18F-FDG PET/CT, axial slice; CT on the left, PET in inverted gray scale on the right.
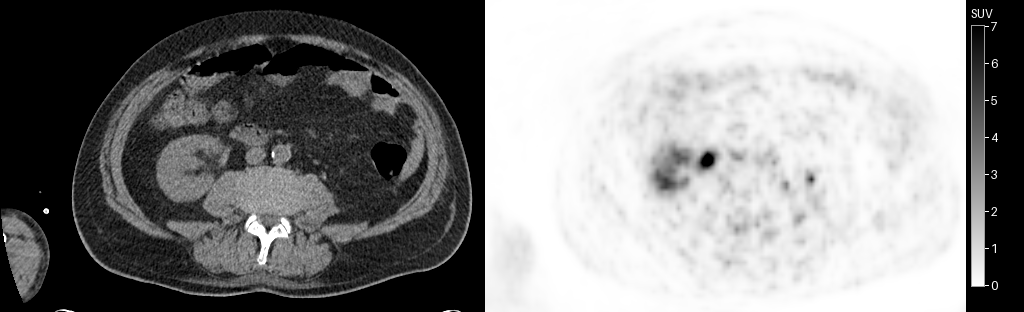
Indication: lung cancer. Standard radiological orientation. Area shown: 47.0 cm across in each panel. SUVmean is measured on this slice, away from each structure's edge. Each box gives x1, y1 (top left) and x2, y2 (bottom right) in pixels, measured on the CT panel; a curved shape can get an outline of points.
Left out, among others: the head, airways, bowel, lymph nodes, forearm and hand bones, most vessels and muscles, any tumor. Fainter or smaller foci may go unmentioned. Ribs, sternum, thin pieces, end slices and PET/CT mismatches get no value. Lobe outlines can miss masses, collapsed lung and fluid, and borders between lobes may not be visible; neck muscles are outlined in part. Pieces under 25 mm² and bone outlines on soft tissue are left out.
Abdomen.
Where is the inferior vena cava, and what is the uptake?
At x1=246 y1=147 x2=265 y2=163; SUVmean 2.3.
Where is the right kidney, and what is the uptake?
At x1=157 y1=135 x2=222 y2=201; SUVmean 2.6.
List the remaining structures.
Vertebrae (parts of two levels): x1=244 y1=215 x2=255 y2=228 and x1=281 y1=218 x2=291 y2=233 and outline 255,221 263,227 265,235 269,235 273,227 279,224 286,232 286,236 275,237 269,243 264,263 258,262 261,240 257,234 249,231 250,224
Right psoas: x1=203 y1=172 x2=237 y2=217; SUVmean 0.7
Left deep back muscles: x1=272 y1=233 x2=328 y2=277; SUVmean 0.6
Left psoas: x1=301 y1=175 x2=333 y2=220; SUVmean 1.0
Right deep back muscles: x1=195 y1=232 x2=256 y2=274; SUVmean 0.7
Aorta: x1=272 y1=144 x2=290 y2=163; SUVmean 1.4
Increased uptake in or close to the right kidney lies at x1=171 y1=171 x2=190 y2=188, x1=188 y1=152 x2=202 y2=163 and x1=214 y1=151 x2=229 y2=169; highest among them: peak above SUV 7, the top of the scale.